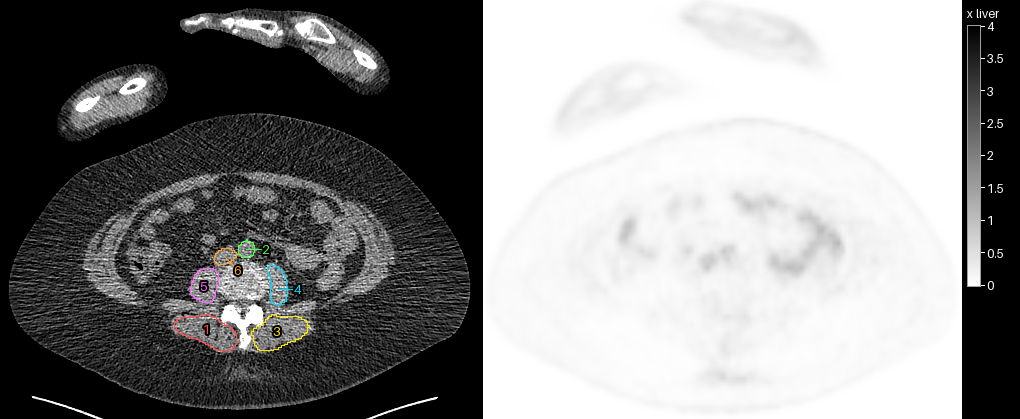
18F-FDG PET/CT, axial view; CT on the left, PET in inverted gray scale on the right.
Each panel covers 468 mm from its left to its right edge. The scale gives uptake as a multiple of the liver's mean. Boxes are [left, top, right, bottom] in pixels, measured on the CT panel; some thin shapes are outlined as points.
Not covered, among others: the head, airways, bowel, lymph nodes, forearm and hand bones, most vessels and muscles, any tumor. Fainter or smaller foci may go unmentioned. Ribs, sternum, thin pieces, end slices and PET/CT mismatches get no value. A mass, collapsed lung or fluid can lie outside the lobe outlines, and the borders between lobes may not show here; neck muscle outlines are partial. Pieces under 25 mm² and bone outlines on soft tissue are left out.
Abdomen.
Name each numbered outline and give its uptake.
1: right paraspinal muscles, about 0.1 x liver
2: aorta, about 0.6 x liver
3: left paraspinal muscles, about 0.1 x liver
4: left psoas muscle, about 0.1 x liver
5: right psoas muscle, about 0.2 x liver
6: IVC, about 0.6 x liver
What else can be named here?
Vertebrae (parts of two levels): [221, 305, 233, 322] and [251, 306, 262, 321] and outline 233,309 242,321 251,311 255,313 258,320 257,323 250,322 246,326 249,340 245,348 241,347 240,328 227,318